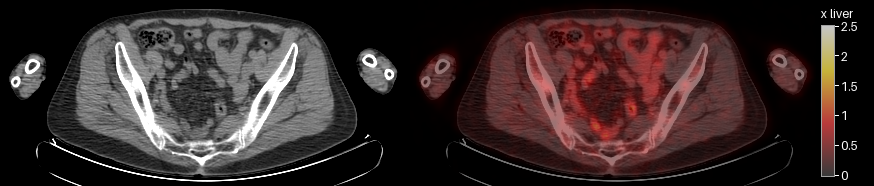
[18F]FDG PET/CT, transverse slice; CT on the left, PET fused with CT on the right.
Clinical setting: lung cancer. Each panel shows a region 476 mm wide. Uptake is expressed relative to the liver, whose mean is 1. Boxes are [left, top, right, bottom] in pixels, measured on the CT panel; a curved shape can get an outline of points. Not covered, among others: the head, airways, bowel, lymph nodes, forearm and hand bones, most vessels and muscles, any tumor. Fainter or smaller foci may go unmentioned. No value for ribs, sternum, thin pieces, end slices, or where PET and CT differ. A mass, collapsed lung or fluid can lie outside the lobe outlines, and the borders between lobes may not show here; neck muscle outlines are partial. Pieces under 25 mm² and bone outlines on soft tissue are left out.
Pelvic level.
| Structure | Location | Uptake |
|---|---|---|
| right iliac artery | [165, 60, 172, 68] | - |
| left iliac vein | [244, 63, 251, 75] | - |
| right iliac vein | [157, 69, 164, 78] | - |
| left deep back muscles | [214, 157, 227, 163] | - |
| right deep back muscles | [180, 159, 192, 163] | - |
| left gluteus maximus | outline 324,107 329,110 329,120 323,128 256,154 243,156 245,151 274,127 | mean uptake 0.2 times the liver's |
| right gluteus maximus | outline 81,94 141,134 156,148 165,152 169,159 156,157 85,124 77,109 | mean uptake 0.3 times the liver's |
| left gluteus medius | [271, 46, 329, 121] | mean uptake 0.2 times the liver's |
| right gluteus medius | outline 93,44 99,48 108,84 134,113 135,119 125,117 106,104 94,103 81,92 83,57 86,49 | mean uptake 0.3 times the liver's |
| left gluteus minimus | outline 303,45 309,47 304,71 298,83 282,96 282,91 296,71 299,49 | - |
| right gluteus minimus | outline 107,40 111,44 114,68 127,93 127,99 114,87 108,75 103,56 103,44 | - |
| left iliopsoas | [250, 31, 295, 79] | mean uptake 0.2 times the liver's |
| right iliopsoas | [117, 31, 160, 81] | mean uptake 0.3 times the liver's |
| left ilium | outline 293,43 297,46 297,53 292,75 278,93 254,139 242,146 241,131 253,102 281,65 | mean uptake 0.4 times the liver's |
| right ilium | outline 118,42 123,45 144,87 154,121 159,127 160,138 156,143 148,136 119,77 115,52 | mean uptake 0.5 times the liver's |
| sacrum | [160, 128, 241, 164] | mean uptake 0.4 times the liver's |